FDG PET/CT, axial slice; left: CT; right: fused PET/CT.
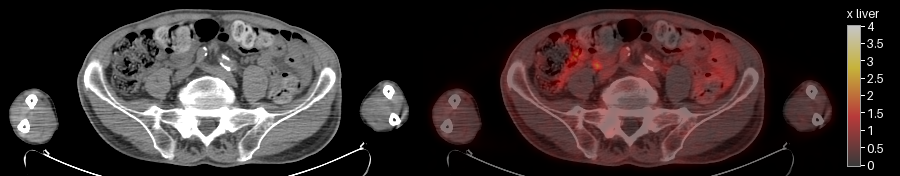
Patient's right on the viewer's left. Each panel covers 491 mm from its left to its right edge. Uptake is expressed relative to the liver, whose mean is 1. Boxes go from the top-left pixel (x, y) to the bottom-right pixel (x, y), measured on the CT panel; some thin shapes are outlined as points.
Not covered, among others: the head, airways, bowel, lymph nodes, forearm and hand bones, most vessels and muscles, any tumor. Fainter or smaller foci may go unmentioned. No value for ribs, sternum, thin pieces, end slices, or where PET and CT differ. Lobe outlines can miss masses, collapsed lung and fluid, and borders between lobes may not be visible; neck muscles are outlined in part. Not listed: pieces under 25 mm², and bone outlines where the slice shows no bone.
The slice passes through the pelvis.
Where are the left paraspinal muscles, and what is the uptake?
At (210, 137) to (235, 161); about 0.4 x liver.
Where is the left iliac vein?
Outline (199, 63) (206, 63) (227, 70) (232, 74) (235, 84) (231, 85) (222, 77) (206, 71).
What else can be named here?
Left iliac bone: outline (325, 68) (332, 70) (334, 81) (324, 96) (273, 126) (250, 157) (239, 160) (239, 143) (258, 121) (261, 109) (269, 114) (281, 114) (296, 108) (312, 94); about 0.5 x liver
Right paraspinal muscles: (176, 140) to (202, 163); about 0.4 x liver
Right gluteus medius: outline (90, 94) (139, 125) (147, 133) (149, 140) (139, 141) (109, 128) (95, 111); about 0.3 x liver
Left iliac artery: (219, 55) to (238, 71)
Sacrum: (154, 106) to (260, 145); about 0.5 x liver
Right iliacus muscle: (122, 100) to (149, 109)
Left psoas muscle: (242, 67) to (266, 99); about 0.3 x liver
Left iliacus muscle: outline (311, 89) (309, 96) (293, 108) (274, 112) (266, 107) (266, 104) (287, 104) (303, 96)
Vertebra: (181, 77) to (232, 102); about 0.5 x liver
Right iliac vein: (175, 63) to (191, 80)
Left gluteus medius: (266, 94) to (331, 144); about 0.3 x liver
Right gluteus maximus: (136, 144) to (151, 153)
Right iliac bone: outline (94, 60) (101, 66) (102, 79) (107, 90) (121, 105) (138, 112) (153, 108) (159, 126) (173, 141) (171, 158) (162, 155) (154, 146) (147, 130) (137, 120) (86, 86) (85, 71); about 0.5 x liver
Right psoas muscle: (145, 69) to (170, 96); about 0.4 x liver
Right common iliac artery: (197, 48) to (206, 60)
Left gluteus maximus: (261, 145) to (287, 154)